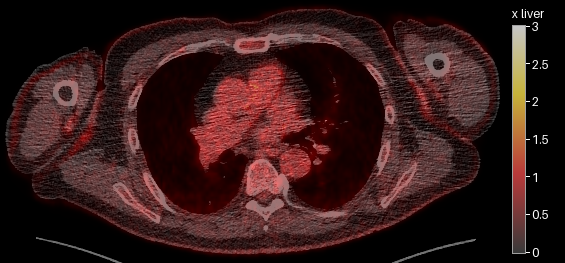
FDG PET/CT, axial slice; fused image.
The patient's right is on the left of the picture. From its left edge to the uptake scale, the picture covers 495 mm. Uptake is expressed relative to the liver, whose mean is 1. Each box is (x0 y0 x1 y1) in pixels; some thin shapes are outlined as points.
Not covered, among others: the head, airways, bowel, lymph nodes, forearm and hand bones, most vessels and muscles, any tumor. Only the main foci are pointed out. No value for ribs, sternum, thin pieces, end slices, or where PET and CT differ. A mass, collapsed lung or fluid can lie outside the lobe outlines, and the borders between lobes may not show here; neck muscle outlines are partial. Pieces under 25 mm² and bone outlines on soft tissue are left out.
Chest.
[{"structure": "left lower lobe", "location": "(292 149 372 207)", "uptake": "mean uptake 0.3 times the liver's"}, {"structure": "right lower lobe", "location": "(173 155 244 213)", "uptake": "mean uptake 0.3 times the liver's"}, {"structure": "left upper lobe", "location": "(275 45 381 161)", "uptake": "mean uptake 0.2 times the liver's"}, {"structure": "right upper lobe", "location": "(136 54 220 200)", "uptake": "mean uptake 0.2 times the liver's"}, {"structure": "left atrium", "location": "(255 129 267 137)"}, {"structure": "aorta", "location": "(212 79 246 110) and (278 148 309 179)", "uptake": "mean uptake 0.8 times the liver's"}, {"structure": "main pulmonary artery", "location": "(249 65 278 106)", "uptake": "mean uptake 0.9 times the liver's"}, {"structure": "pulmonary artery", "location": "(203 116 247 155) and (320 147 327 152)", "uptake": "mean uptake 0.8 times the liver's"}, {"structure": "left deep back muscles", "location": "(271 209 310 231)", "uptake": "mean uptake 0.4 times the liver's"}, {"structure": "right deep back muscles", "location": "(223 212 261 232)", "uptake": "mean uptake 0.4 times the liver's"}, {"structure": "left humerus", "location": "(424 53 449 76)", "uptake": "mean uptake 0.1 times the liver's"}, {"structure": "right humerus", "location": "(53 80 77 106)", "uptake": "mean uptake 0.2 times the liver's"}, {"structure": "left scapula", "location": "outline 413,165 415,165 415,170 410,180 383,207 381,201"}, {"structure": "right scapula", "location": "outline 117,183 123,184 132,197 157,215 159,220 153,221 137,208 126,203 113,187"}, {"structure": "sternum", "location": "(234 36 269 53)"}, {"structure": "vertebra", "location": "(247 159 281 194) and (246 201 282 219)", "uptake": "mean uptake 0.8 times the liver's"}, {"structure": "right ribs", "location": "(160 44 194 64) and (129 85 141 108) and (128 129 138 151) and (144 173 171 211)"}, {"structure": "left ribs", "location": "(325 38 336 43) and (367 64 382 84) and (385 106 393 122) and (377 141 389 170) and (282 185 301 208) and (314 211 343 216)"}]